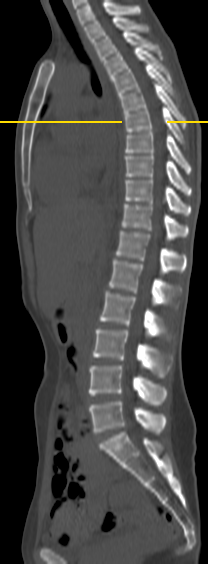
Sagittal CT along the spine; the yellow line, broken over the vertebra, marks the level of the next picture.
The line runs through the body of T7.
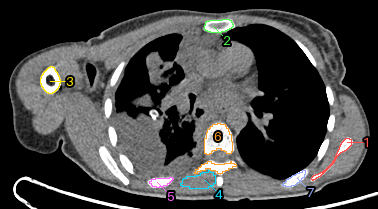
CT, axial slice, soft-tissue window.
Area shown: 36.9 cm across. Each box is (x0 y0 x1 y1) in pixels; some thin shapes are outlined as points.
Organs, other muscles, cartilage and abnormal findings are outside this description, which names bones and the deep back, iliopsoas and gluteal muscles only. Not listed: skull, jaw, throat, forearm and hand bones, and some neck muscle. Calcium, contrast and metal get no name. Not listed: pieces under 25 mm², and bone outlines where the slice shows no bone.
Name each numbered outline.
1: left scapula
2: sternum
3: right humerus
4: right paraspinal muscles
5: right rib 7
6: T7
7: left rib 7
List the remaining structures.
Part of T6: (217 177 222 185)
Left rib 3: (297 42 315 66)
Left rib 4: (326 87 332 105)
Left rib 5: (328 116 333 131)
Left rib 6: (319 141 327 160)
Right rib 3: (111 64 122 85)
Right rib 4: (105 99 110 117)
Right rib 5: (109 129 116 145)
Right rib 6: (120 156 133 172)
Right scapula: outline 101,146 106,148 127,178 127,183 124,183 106,165 99,152
Left paraspinal muscles: (225 170 256 189)